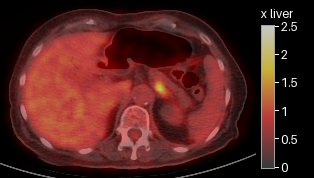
PET/CT with FDG, axial slice; fused image.
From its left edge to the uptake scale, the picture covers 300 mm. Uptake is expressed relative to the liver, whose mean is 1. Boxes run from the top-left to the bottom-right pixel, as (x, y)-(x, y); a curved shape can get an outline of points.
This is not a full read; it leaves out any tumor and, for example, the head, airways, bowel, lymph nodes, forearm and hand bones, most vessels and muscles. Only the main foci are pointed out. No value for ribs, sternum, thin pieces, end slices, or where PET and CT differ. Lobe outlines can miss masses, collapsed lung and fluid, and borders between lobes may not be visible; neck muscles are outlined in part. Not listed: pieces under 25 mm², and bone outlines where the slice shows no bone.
Abdominal level.
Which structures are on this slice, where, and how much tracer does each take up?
Left adrenal gland: (159, 93)-(165, 97). Gallbladder: (60, 68)-(83, 79). Left kidney: (161, 104)-(180, 124). Liver (24, 33)-(130, 148): here 1.0 times the whole liver's mean. The pancreas is at outline (152, 71) (161, 72) (183, 90) (190, 100) (189, 105) (182, 106) (179, 98) (171, 90) (163, 93) (150, 74), mean uptake 0.8 times the liver's. Spleen (188, 56)-(222, 140): mean uptake 0.7 times the liver's. Stomach, (102, 27)-(190, 70), mean uptake 0.3 times the liver's. The aorta is at (131, 85)-(153, 103), mean uptake 0.7 times the liver's. Inferior vena cava: (106, 91)-(125, 103). Portal and splenic vein: (93, 79)-(108, 87). Left deep back muscles, (138, 144)-(173, 160), mean uptake 0.3 times the liver's. Right deep back muscles, (94, 143)-(129, 159), mean uptake 0.4 times the liver's. Vertebrae (parts of two levels) (118, 106)-(149, 150) and (123, 142)-(140, 158): mean uptake 0.7 times the liver's. Right ribs at (33, 45)-(41, 56) and (20, 75)-(24, 85) and (20, 106)-(25, 119) and (41, 138)-(51, 147) and (79, 149)-(91, 153). The left ribs are at (200, 34)-(210, 44) and (218, 60)-(223, 70) and (226, 90)-(229, 104) and (207, 128)-(218, 140) and (174, 148)-(186, 151).